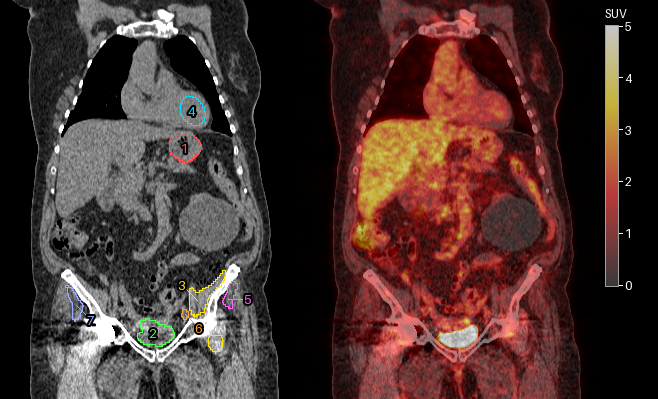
[18F]FDG PET/CT, coronal slice; left: CT; right: fused PET/CT.
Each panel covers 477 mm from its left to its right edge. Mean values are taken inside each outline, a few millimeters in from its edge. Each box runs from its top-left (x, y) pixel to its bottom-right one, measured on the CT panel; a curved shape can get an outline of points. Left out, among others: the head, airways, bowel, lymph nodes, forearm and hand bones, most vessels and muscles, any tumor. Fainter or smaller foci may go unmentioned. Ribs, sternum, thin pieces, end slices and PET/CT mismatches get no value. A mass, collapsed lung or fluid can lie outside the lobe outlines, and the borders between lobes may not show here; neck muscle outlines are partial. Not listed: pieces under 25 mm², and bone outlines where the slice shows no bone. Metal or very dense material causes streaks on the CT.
The plane lies in the middle of the trunk.
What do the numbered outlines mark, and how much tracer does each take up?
1: stomach, SUVmean 2.1
2: urinary bladder, peak above SUV 5, the top of the scale
3: left iliopsoas, SUVmean 1.0
4: left ventricle, SUVmean 1.8
5: left gluteus minimus, SUVmean 0.9
6: left external iliac vein
7: right gluteus minimus, SUVmean 1.0
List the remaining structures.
Left kidney: (194, 193) to (207, 198)
Liver: (55, 120) to (183, 216); SUVmean 3.0
Left lower lobe: (226, 131) to (230, 134)
Right lower lobe: (62, 124) to (70, 134)
Right middle lobe: (67, 81) to (125, 123); SUVmean 0.6
Left upper lobe: outline (179, 36) (186, 37) (204, 60) (204, 65) (207, 67) (214, 84) (219, 108) (224, 114) (229, 132) (220, 132) (212, 128) (213, 116) (208, 99) (194, 83) (177, 72) (170, 63) (169, 54) (164, 50) (164, 43); SUVmean 0.6
Right upper lobe: (84, 36) to (136, 80); SUVmean 0.6
Pancreas: (117, 170) to (143, 205) and (169, 159) to (193, 171); SUVmean 1.9
Myocardium: (166, 90) to (210, 128); SUVmean 1.6
Right atrium: (120, 79) to (150, 121); SUVmean 2.1
Right ventricle: (148, 81) to (180, 125); SUVmean 1.9
Aorta: (129, 43) to (157, 95) and (154, 185) to (168, 241); SUVmean 2.3
Left external iliac artery: (181, 303) to (186, 308)
Right iliac artery: (133, 242) to (157, 259); SUVmean 2.3
Right external iliac artery: (118, 305) to (122, 310)
Right external iliac vein: (120, 307) to (127, 316)
Portal and splenic vein: (114, 155) to (133, 171) and (167, 163) to (172, 168)
Pulmonary artery: (158, 67) to (172, 80); SUVmean 2.4
Right gluteus medius: (54, 288) to (67, 314); SUVmean 1.0
Right iliopsoas: (81, 279) to (116, 316); SUVmean 0.9
Left hip bone: outline (230, 264) (235, 264) (238, 271) (235, 278) (228, 283) (216, 300) (213, 327) (204, 336) (194, 336) (186, 342) (180, 342) (162, 361) (158, 361) (156, 359) (156, 350) (158, 348) (167, 347) (172, 343) (189, 318) (202, 318) (208, 312) (208, 302) (217, 288) (222, 286); SUVmean 1.2
Right hip bone: outline (67, 268) (73, 273) (73, 276) (76, 277) (106, 317) (113, 317) (120, 322) (125, 331) (140, 347) (153, 350) (153, 361) (148, 361) (127, 342) (123, 344) (115, 344) (114, 342) (102, 344) (98, 333) (93, 331) (91, 327) (93, 324) (87, 321) (90, 314) (87, 303) (82, 301) (76, 290) (62, 278) (62, 272); SUVmean 1.2
Left clavicle: (158, 9) to (172, 21); SUVmean 1.6
Right femur: (96, 330) to (105, 342)
Sternum: (132, 19) to (164, 36)
Right ribs: (117, 26) to (125, 35) and (100, 41) to (105, 48) and (87, 60) to (91, 66) and (79, 81) to (82, 87) and (73, 97) to (76, 104) and (65, 111) to (68, 117) and (59, 126) to (63, 132) and (55, 144) to (58, 151) and (51, 167) to (55, 173)
Left ribs: (189, 37) to (194, 44) and (205, 60) to (209, 66) and (213, 77) to (216, 83) and (219, 96) to (222, 102) and (225, 111) to (229, 117) and (230, 126) to (233, 132) and (234, 146) to (237, 153) and (238, 167) to (241, 173)
On PET there is increased uptake at (137, 326) to (174, 346), in or next to the urinary bladder (peak above SUV 5, the top of the scale).